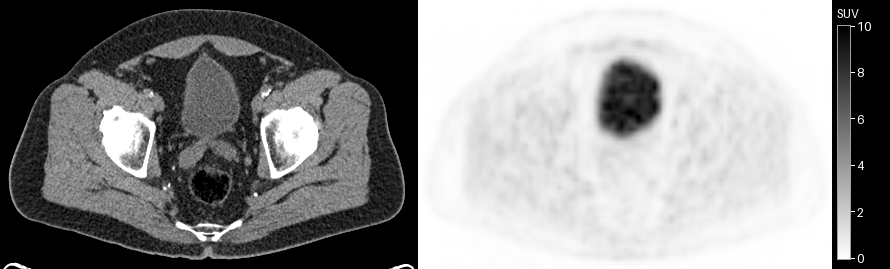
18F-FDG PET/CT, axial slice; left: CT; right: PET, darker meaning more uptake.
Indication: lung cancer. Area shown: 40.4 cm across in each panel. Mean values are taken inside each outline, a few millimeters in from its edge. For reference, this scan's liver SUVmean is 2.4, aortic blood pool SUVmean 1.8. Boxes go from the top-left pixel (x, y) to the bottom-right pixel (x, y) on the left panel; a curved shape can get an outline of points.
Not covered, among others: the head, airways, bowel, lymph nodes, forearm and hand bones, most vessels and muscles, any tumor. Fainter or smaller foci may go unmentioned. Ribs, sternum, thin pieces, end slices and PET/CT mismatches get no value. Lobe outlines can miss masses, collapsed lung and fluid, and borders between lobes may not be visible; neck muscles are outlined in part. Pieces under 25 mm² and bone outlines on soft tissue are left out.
Pelvic level.
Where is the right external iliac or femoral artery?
At (144, 89) to (152, 96).
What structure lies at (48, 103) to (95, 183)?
Right gluteus medius, mean SUV 1.3.
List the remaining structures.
Left gluteus maximus: outline (362, 167) (366, 169) (366, 194) (360, 202) (304, 217) (266, 236) (240, 236) (240, 229) (254, 215) (304, 190) (335, 183); mean SUV 0.8
Left external iliac or femoral artery: (260, 84) to (270, 96)
Right gluteus minimus: outline (83, 110) (87, 112) (99, 145) (115, 168) (96, 162) (80, 140) (77, 123); mean SUV 1.2
Left iliopsoas muscle: (265, 74) to (330, 108); mean SUV 1.0
Left iliac bone and acetabulum: (260, 107) to (318, 177); mean SUV 1.1
Right gluteus maximus: outline (53, 166) (77, 183) (112, 190) (149, 204) (183, 236) (164, 239) (109, 214) (54, 199) (47, 191) (48, 172); mean SUV 1.0
Right iliac bone and acetabulum: (100, 106) to (155, 177); mean SUV 1.3
Left external iliac or femoral vein: (251, 94) to (264, 111)
Left gluteus medius: (313, 104) to (364, 180); mean SUV 1.1
Right external iliac or femoral vein: (151, 94) to (164, 111)
Right iliopsoas muscle: (96, 78) to (149, 113); mean SUV 1.0
Bladder: (181, 58) to (240, 137); peak above the display maximum of SUV 10
Sacrum: (176, 221) to (241, 239); mean SUV 0.6
Left gluteus minimus: outline (333, 101) (340, 101) (341, 119) (332, 149) (318, 165) (302, 173) (302, 167) (321, 140) (327, 125) (327, 109); mean SUV 1.1